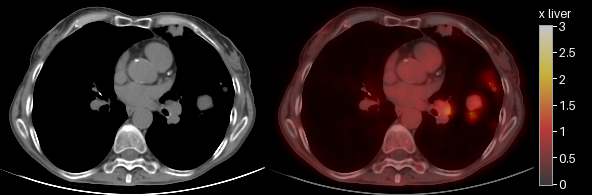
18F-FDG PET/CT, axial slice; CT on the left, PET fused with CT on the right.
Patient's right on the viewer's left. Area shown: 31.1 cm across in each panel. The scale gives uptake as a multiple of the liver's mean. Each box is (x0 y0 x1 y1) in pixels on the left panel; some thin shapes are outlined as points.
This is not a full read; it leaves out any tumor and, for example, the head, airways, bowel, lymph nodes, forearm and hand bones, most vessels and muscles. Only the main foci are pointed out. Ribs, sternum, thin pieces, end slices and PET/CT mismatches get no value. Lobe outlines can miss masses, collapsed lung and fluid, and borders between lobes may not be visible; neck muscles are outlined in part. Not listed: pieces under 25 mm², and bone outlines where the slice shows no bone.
Chest.
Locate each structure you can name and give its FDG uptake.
Left lower lobe (146 103 226 168): mean uptake 0.2 times the liver's. Right lower lobe (32 93 126 171): mean uptake 0.2 times the liver's. Right middle lobe (34 48 113 113): mean uptake 0.2 times the liver's. The left upper lobe is at (160 28 234 121) and (154 27 164 34), mean uptake 0.2 times the liver's. Right upper lobe, (57 22 152 63), mean uptake 0.2 times the liver's. Left atrium, (119 83 153 105), mean uptake 0.7 times the liver's. Right atrium at (115 53 126 71). Aorta, (127 59 153 83) and (132 108 152 127), mean uptake 0.7 times the liver's. Junction of the right ventricular outflow tract and the main pulmonary artery (146 44 172 71): mean uptake 0.6 times the liver's. The pulmonary artery is at (174 106 180 118). Left deep back muscles at (133 170 165 183). The right deep back muscles are at (99 169 124 182). The left scapula is at (230 117 247 141). Right scapula at (16 120 27 136). Sternum at (116 16 151 27). The vertebrae (parts of two levels) are at (113 126 145 153) and (104 159 155 173) and (126 174 130 181), mean uptake 0.6 times the liver's. The right ribs are at (65 24 77 35) and (32 64 41 81) and (26 98 32 115) and (31 129 40 152) and (59 170 94 178). Left ribs at (196 28 217 48) and (233 79 239 93) and (230 109 235 124) and (213 141 225 159) and (164 168 194 175).
A focus of increased uptake lies in the left lung field, in or next to the left lower lobe, at (201 111 205 117); peak uptake 1.7 times the liver's mean.